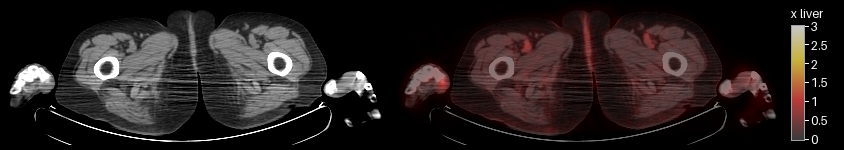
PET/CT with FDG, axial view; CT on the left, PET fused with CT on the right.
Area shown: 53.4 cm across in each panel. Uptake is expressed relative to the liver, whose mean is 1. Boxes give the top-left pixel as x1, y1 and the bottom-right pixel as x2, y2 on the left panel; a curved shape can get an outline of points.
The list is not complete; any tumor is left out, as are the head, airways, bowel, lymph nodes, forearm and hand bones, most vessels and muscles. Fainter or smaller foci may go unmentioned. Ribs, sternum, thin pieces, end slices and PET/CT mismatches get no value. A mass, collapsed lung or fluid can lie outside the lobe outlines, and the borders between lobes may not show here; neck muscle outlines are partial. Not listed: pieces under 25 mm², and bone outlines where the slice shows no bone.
Level of the upper thighs, below the pelvic bones.
| Structure | Location | Uptake |
|---|---|---|
| left gluteus maximus | x1=247 y1=84 x2=294 y2=113 | mean uptake 0.2 times the liver's |
| right gluteus maximus | x1=103 y1=89 x2=148 y2=121 | mean uptake 0.3 times the liver's |
| left femur | x1=267 y1=52 x2=292 y2=75 | mean uptake 0.2 times the liver's |
| right femur | x1=94 y1=56 x2=118 y2=79 | mean uptake 0.2 times the liver's |